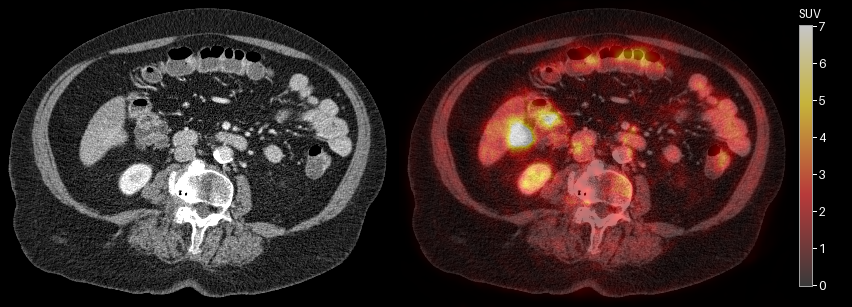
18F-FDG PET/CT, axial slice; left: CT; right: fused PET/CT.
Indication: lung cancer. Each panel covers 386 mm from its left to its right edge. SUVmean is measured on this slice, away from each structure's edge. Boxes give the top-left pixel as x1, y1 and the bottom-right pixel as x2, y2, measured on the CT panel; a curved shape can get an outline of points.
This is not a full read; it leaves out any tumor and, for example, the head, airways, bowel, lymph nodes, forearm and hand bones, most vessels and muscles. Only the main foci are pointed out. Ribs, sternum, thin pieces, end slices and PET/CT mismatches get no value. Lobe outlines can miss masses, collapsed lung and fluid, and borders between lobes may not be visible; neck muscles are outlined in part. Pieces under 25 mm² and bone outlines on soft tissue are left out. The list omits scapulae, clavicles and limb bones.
The slice passes through the abdomen.
On this slice:
Right kidney: x1=118 y1=164 x2=151 y2=195; mean SUV 4.4, above the liver
Liver: x1=80 y1=96 x2=125 y2=166; mean SUV 2.8
Aorta: x1=214 y1=145 x2=233 y2=163; mean SUV 1.8, below the liver
IVC: x1=174 y1=145 x2=194 y2=161; mean SUV 2.8, similar to the liver
Left paraspinal muscles: x1=203 y1=227 x2=259 y2=267; mean SUV 1.3
Right paraspinal muscles: x1=131 y1=218 x2=188 y2=260; mean SUV 1.1
Left psoas muscle: x1=235 y1=177 x2=250 y2=215; mean SUV 1.5
Right psoas muscle: x1=141 y1=168 x2=168 y2=203; mean SUV 1.6
Vertebrae (parts of two levels): x1=175 y1=161 x2=233 y2=207 and x1=169 y1=173 x2=174 y2=193 and x1=174 y1=207 x2=188 y2=223 and outline 188,211 194,211 200,219 211,214 228,214 230,220 221,217 216,224 206,227 197,247 199,252 192,253 189,250 192,225 185,220; mean SUV 2.2
On PET there is increased uptake at x1=125 y1=170 x2=146 y2=186, in or next to the right kidney (SUV up to 5.2 here).
There is also increased uptake at x1=225 y1=51 x2=244 y2=59 (SUV up to 4.7 here), outside the named organs. Uptake is also increased at x1=107 y1=118 x2=135 y2=148 and x1=138 y1=110 x2=160 y2=127 (highest among them: peak above the display maximum of SUV 7).